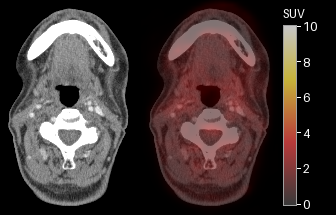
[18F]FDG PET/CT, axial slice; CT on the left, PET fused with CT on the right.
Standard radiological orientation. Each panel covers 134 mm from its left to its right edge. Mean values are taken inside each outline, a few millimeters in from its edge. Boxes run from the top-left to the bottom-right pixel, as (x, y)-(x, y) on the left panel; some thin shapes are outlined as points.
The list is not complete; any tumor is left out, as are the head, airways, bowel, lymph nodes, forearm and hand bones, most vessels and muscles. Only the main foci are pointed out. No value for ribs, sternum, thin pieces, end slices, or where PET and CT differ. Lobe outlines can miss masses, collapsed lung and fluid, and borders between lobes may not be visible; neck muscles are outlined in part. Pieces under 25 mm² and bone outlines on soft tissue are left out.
Level of the middle cervical spine.
[{"structure": "cervical vertebrae (parts of two levels)", "location": "(60, 109)-(79, 117) and outline (59, 115) (68, 124) (76, 123) (81, 115) (84, 127) (95, 129) (95, 142) (82, 143) (73, 151) (73, 168) (63, 168) (65, 158) (59, 146) (40, 133) (45, 121) (54, 126)", "uptake": "SUVmean about 1.0"}]